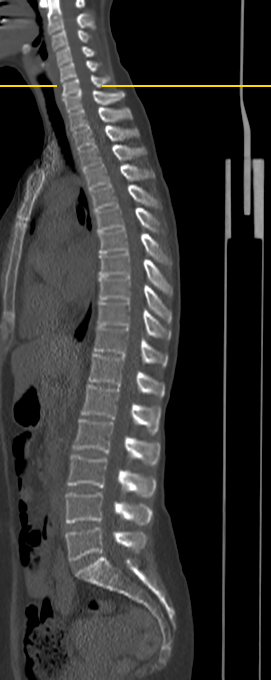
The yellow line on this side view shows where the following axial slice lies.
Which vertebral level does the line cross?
The slice is at C6.
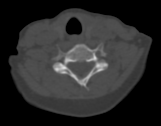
Transverse CT slice, bone window.
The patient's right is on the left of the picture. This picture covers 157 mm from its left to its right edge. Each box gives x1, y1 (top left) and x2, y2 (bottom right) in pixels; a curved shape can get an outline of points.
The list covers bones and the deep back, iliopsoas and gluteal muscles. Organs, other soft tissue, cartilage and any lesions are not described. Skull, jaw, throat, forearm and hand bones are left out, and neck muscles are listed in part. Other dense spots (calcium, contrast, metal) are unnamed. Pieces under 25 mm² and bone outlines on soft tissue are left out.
C6 vertebra at x1=55 y1=44 x2=105 y2=63 and x1=58 y1=64 x2=108 y2=86. The part of C7 is at x1=52 y1=62 x2=66 y2=72. Left deep back muscles (part) at x1=90 y1=76 x2=109 y2=93. Right deep back muscles (part) at x1=44 y1=76 x2=72 y2=95.